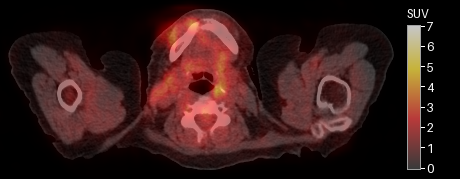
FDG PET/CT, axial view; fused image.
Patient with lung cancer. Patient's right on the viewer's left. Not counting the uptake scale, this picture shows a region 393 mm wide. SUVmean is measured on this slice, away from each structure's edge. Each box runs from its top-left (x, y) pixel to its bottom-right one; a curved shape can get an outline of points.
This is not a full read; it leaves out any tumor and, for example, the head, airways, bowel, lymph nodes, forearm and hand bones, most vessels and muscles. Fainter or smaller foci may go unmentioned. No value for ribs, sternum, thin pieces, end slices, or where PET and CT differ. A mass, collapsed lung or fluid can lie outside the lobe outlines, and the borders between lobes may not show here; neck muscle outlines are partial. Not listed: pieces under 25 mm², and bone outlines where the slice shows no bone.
Level of the middle cervical spine.
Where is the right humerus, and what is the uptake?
At (57, 79) to (81, 111); SUVmean 1.2.
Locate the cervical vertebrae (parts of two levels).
At (200, 96) to (207, 100) and outline (210, 101) (216, 104) (223, 102) (227, 109) (221, 114) (229, 118) (229, 123) (217, 124) (211, 130) (217, 120) (216, 113) (197, 112) (193, 115) (193, 121) (203, 131) (203, 137) (197, 141) (197, 131) (192, 126) (182, 124) (184, 111) (190, 113) (193, 108) (188, 105) (194, 102).
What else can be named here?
Left humerus: (317, 75) to (350, 114); SUVmean 0.7
Left clavicle: (314, 123) to (323, 136)
Left scapula: (320, 114) to (350, 130); SUVmean 0.9
A focus of increased uptake lies at the level of the middle of the neck, left of the midline, in front of the spine, at (213, 52) to (226, 97); peak SUV 4.4 in this picture. There is a focus of increased uptake at the level of the middle of the neck, over 4 cm in front of the spine (peak SUV 3.9 in this picture), at (186, 19) to (198, 30). A focus of increased uptake lies at the level of the middle of the neck, over 4 cm in front of the spine, right of the midline, at (167, 27) to (176, 46); peak SUV 3.5 in this picture. A focus of increased uptake lies at the level of the middle of the neck, right of the midline, in front of the spine, at (165, 76) to (172, 88); peak SUV 3.2 in this picture. There is a focus of increased uptake at the level of the middle of the neck, right of the midline, in front of the spine (peak SUV 3.1 in this picture), at (185, 64) to (193, 71). There is a focus of increased uptake at the level of the middle of the neck, far right of the midline (peak SUV 3.0 in this picture), at (156, 89) to (163, 94).